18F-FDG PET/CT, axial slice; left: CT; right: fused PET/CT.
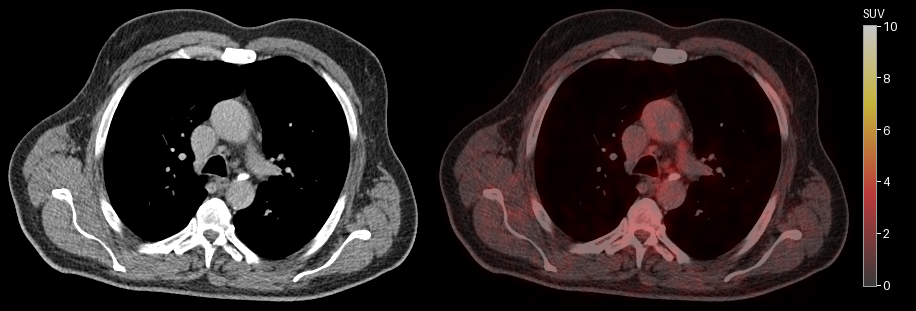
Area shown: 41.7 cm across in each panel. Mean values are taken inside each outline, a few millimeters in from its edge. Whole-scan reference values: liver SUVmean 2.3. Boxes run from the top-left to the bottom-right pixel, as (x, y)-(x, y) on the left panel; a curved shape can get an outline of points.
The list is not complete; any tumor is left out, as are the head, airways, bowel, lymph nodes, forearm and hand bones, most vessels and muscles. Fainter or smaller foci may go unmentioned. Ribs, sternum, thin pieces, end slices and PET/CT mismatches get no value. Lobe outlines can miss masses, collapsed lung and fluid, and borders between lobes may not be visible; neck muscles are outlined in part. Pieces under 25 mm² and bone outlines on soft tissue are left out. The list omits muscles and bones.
The slice passes through the chest.
Outlined structures:
Left lower lobe: (233, 186)-(332, 257); SUVmean 0.4, well below the liver
Right lower lobe: (158, 215)-(192, 239)
Left upper lobe: (239, 57)-(349, 206); SUVmean 0.3, well below the liver
Right upper lobe: (105, 60)-(243, 239); SUVmean 0.3, well below the liver
Aorta: (211, 100)-(250, 142) and (225, 180)-(255, 208); SUVmean 1.5, below the liver
Pulmonary artery: (248, 152)-(264, 174)